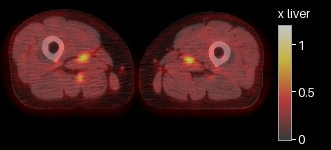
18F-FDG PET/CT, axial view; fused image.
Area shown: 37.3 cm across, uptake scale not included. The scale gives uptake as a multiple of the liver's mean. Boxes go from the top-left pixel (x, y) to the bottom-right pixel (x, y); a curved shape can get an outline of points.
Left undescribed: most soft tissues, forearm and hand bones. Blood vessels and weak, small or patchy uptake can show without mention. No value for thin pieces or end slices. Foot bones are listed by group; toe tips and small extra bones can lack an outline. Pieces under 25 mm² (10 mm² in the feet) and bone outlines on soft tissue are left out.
Thighs.
Outlined structures:
Left femur: (209, 41) to (230, 66); mean uptake 0.2 times the liver's
Right femur: (42, 36) to (63, 61); mean uptake 0.2 times the liver's